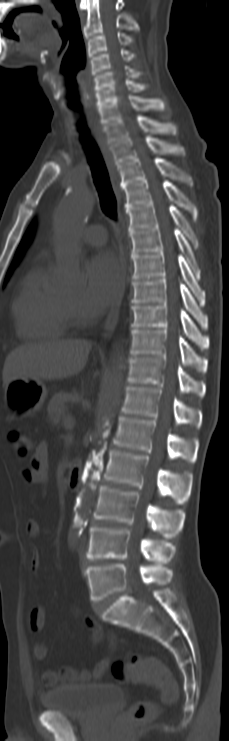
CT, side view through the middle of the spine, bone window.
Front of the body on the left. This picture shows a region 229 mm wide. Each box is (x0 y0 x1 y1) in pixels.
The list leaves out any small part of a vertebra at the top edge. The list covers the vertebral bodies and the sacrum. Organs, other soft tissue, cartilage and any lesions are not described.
[{"structure": "C2", "location": "(84 0 103 38) (only partly shown)"}, {"structure": "C3", "location": "(88 36 106 53)"}, {"structure": "C4", "location": "(91 54 109 71)"}, {"structure": "C5", "location": "(95 73 112 88)"}, {"structure": "C6", "location": "(96 90 114 104)"}, {"structure": "C7", "location": "(100 105 119 122)"}, {"structure": "T1", "location": "(107 122 126 140)"}, {"structure": "T2", "location": "(112 141 134 161)"}, {"structure": "T3", "location": "(120 162 143 182)"}, {"structure": "T4", "location": "(126 183 151 204)"}, {"structure": "T5", "location": "(127 205 156 227)"}, {"structure": "T6", "location": "(130 229 161 251)"}, {"structure": "T7", "location": "(133 255 164 278)"}, {"structure": "T8", "location": "(133 282 165 302)"}, {"structure": "T9", "location": "(133 306 165 326)"}, {"structure": "T10", "location": "(132 330 165 353)"}, {"structure": "T11", "location": "(129 357 164 383)"}, {"structure": "T12", "location": "(123 387 159 416)"}, {"structure": "L1", "location": "(115 417 154 449)"}, {"structure": "L2", "location": "(105 451 146 485)"}, {"structure": "L3", "location": "(94 487 137 521)"}, {"structure": "L4", "location": "(88 528 128 557)"}, {"structure": "L5", "location": "(86 564 125 599)"}, {"structure": "sacrum and coccyx", "location": "(102 588 198 725)"}]